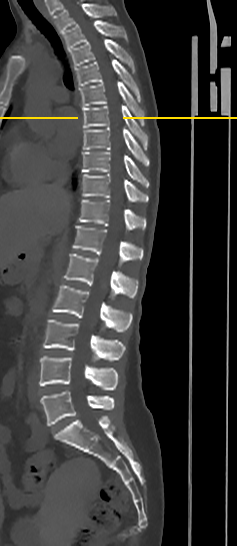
Sagittal CT along the spine; the yellow line, broken over the vertebra, marks the level of the next picture.
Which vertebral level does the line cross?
Level: T7.
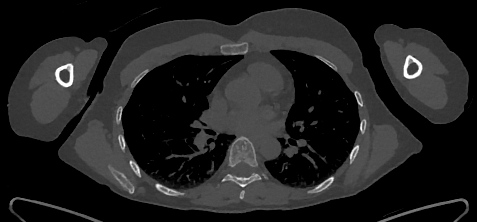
CT, axial slice, bone window.
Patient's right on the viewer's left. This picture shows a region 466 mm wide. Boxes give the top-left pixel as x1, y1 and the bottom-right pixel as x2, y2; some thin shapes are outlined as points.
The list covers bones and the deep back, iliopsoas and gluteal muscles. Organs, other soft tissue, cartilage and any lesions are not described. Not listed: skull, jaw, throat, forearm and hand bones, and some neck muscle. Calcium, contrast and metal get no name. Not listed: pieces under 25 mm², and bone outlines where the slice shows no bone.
Labeled structures:
- Part of T6: x1=240 y1=190 x2=243 y2=198
- T7: x1=229 y1=137 x2=256 y2=167 and x1=215 y1=174 x2=260 y2=187
- Left rib 3: x1=317 y1=56 x2=337 y2=70
- Left rib 4: x1=355 y1=91 x2=362 y2=106
- Left rib 5: x1=360 y1=120 x2=365 y2=133
- Left rib 6: x1=349 y1=145 x2=357 y2=164
- Left rib 7: x1=306 y1=177 x2=331 y2=192
- Right rib 3: x1=130 y1=70 x2=146 y2=87
- Right rib 4: x1=117 y1=107 x2=122 y2=124
- Right rib 5: x1=118 y1=136 x2=125 y2=152
- Right rib 6: x1=130 y1=161 x2=140 y2=176
- Right rib 7: x1=157 y1=184 x2=185 y2=195
- Sternum: x1=220 y1=42 x2=248 y2=54
- Left humerus: x1=404 y1=55 x2=423 y2=78
- Right humerus: x1=55 y1=63 x2=74 y2=86
- Right scapula: x1=110 y1=167 x2=134 y2=192
- Left paraspinal muscles: x1=247 y1=184 x2=283 y2=200
- Right paraspinal muscles: x1=204 y1=182 x2=239 y2=200